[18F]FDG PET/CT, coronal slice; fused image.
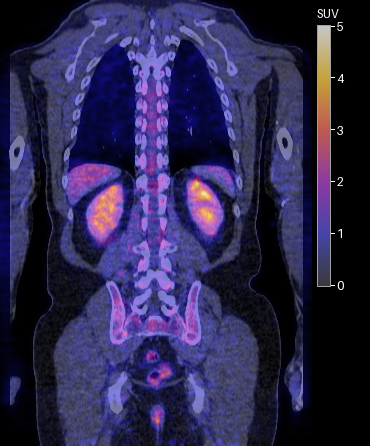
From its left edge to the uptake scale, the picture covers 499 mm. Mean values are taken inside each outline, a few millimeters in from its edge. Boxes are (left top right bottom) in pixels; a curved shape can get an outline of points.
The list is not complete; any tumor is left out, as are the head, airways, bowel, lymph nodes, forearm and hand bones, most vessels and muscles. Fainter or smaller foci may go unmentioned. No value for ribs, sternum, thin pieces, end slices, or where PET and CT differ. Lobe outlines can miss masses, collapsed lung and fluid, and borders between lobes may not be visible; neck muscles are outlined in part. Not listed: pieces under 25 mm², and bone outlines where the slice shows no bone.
The plane lies in the back part of the trunk.
Outlined structures:
- Left kidney: (186 180 222 233); mean SUV 2.6
- Right kidney: (86 184 123 241); mean SUV 2.7
- Liver: (66 163 120 203); mean SUV 1.8
- Lower lobe of the left lung: (169 41 234 173); mean SUV 0.5
- Lower lobe of the right lung: (69 60 134 173); mean SUV 0.6
- Upper lobe of the right lung: (91 45 126 85); mean SUV 0.9
- Spleen: (191 165 234 198); mean SUV 1.2
- Left paraspinal muscles: (155 15 170 51) and (171 266 195 282); mean SUV 0.8
- Right paraspinal muscles: (129 17 149 53) and (119 270 131 282) and (127 289 134 295); mean SUV 0.7
- Left gluteus maximus: (205 315 256 445); mean SUV 0.5
- Right gluteus maximus: (56 317 104 445); mean SUV 0.5
- Left gluteus medius: (199 285 220 336); mean SUV 0.6
- Right gluteus medius: (86 285 111 342); mean SUV 0.5
- Left psoas muscle: (169 204 182 239)
- Right psoas muscle: (124 204 139 244); mean SUV 1.2
- Left iliac bone: (183 281 199 344); mean SUV 1.7
- Left ischium: (188 375 203 411); mean SUV 0.8
- Right iliac bone: (106 281 123 344); mean SUV 1.6
- Right ischium: (108 371 126 413); mean SUV 0.8
- Sacrum: (124 302 184 338); mean SUV 1.5
- Left humerus: (277 127 291 160); mean SUV 0.4
- Right humerus: (9 135 23 170); mean SUV 0.5
- Left scapula: outline 200,21 212,21 208,24 207,31 214,39 218,39 226,52 228,61 232,62 235,67 235,74 232,76 227,72 227,62 221,45 207,35 202,25 196,25 195,22; mean SUV 0.8
- Right scapula: outline 93,21 104,21 104,23 98,25 95,28 93,35 89,36 84,41 76,58 72,80 66,80 66,69 69,64 72,64 75,61 77,51 82,41 85,37 89,36 92,33 94,29; mean SUV 0.8
- Vertebrae (parts of 16 levels): (151 21 153 29) and (150 36 154 44) and (133 37 138 46) and (164 37 168 46) and (147 47 154 57) and (136 52 167 68) and (140 71 148 80) and (153 71 163 80) and (141 81 146 95) and (155 82 160 95) and (143 101 145 111) and (157 101 160 111) and (141 120 145 130) and (157 120 160 130) and (141 135 145 147) and (157 137 160 147) and (140 154 145 168) and (157 154 161 166) and (157 172 166 190) and (139 174 146 186) and (141 195 147 213) and (158 195 165 213) and (141 216 148 229) and (160 217 165 228) and (159 240 176 265) and (133 242 149 269) and (165 259 170 269) and (138 260 142 271) and (138 270 168 288) and (171 281 173 288) and (136 289 150 304) and (158 292 173 304); mean SUV 1.4
- Right ribs: (107 34 116 40) and (120 37 130 46) and (127 51 134 59) and (87 58 99 72) and (133 66 137 74) and (80 77 89 89) and (135 81 140 91) and (76 94 82 104) and (136 99 140 110) and (73 111 79 121) and (135 116 140 126) and (71 127 76 138) and (135 135 140 143) and (63 148 68 158) and (135 156 139 166) and (62 176 67 186) and (136 182 137 186) and (68 208 71 218)
- Left ribs: outline 183,26 190,30 191,32 193,32 197,37 199,37 201,44 197,42 196,39 192,36 186,35 185,33 180,31 180,28 182,28 and (170 36 179 46) and (168 51 174 59) and (207 60 215 72) and (165 67 170 76) and (214 77 222 89) and (162 82 167 93) and (221 94 227 106) and (161 99 167 110) and (224 111 231 121) and (161 116 167 126) and (228 129 234 140) and (161 135 166 145) and (232 150 238 162) and (163 156 167 164) and (236 176 241 188) and (166 178 168 185) and (235 204 238 216)
On PET there is increased uptake at (200 191 207 198), in or next to the left kidney (SUV up to 4.5 here).